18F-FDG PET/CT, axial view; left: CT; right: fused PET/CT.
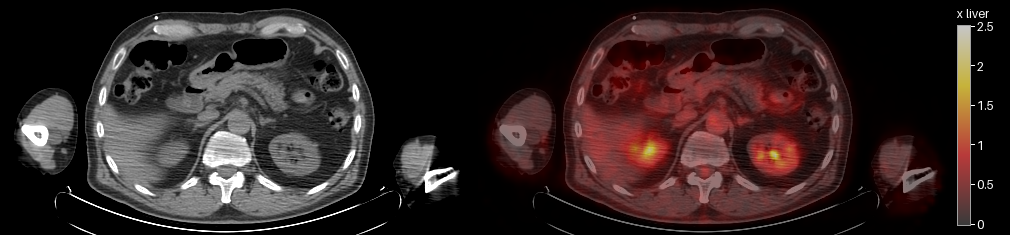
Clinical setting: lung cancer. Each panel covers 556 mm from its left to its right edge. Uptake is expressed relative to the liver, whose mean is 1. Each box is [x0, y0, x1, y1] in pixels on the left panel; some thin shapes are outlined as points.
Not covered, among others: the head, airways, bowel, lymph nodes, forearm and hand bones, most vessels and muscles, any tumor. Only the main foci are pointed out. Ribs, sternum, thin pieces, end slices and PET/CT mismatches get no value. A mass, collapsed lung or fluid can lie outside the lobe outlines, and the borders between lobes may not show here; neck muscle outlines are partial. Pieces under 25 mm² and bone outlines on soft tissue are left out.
Abdomen.
Anatomy and uptake:
- Left adrenal gland: [259, 116, 274, 125]
- Right adrenal gland: [193, 121, 206, 130]
- Left kidney: [268, 134, 318, 175]; mean uptake 0.9 times the liver's
- Right kidney: [159, 143, 186, 165]; mean uptake 1.4 times the liver's
- Liver: [104, 104, 169, 184]
- Pancreas: [205, 72, 288, 111]; mean uptake 0.4 times the liver's
- Stomach: [189, 38, 289, 85]; mean uptake 0.2 times the liver's
- Aorta: [227, 111, 250, 134]; mean uptake 0.8 times the liver's
- Inferior vena cava: [198, 109, 218, 121]
- Portal and splenic vein: [251, 91, 267, 108]
- Left deep back muscles: [233, 185, 296, 212]; mean uptake 0.3 times the liver's
- Right deep back muscles: [162, 187, 219, 212]; mean uptake 0.3 times the liver's
- Left humerus: [424, 170, 452, 190]; mean uptake 0.1 times the liver's
- Right humerus: [22, 125, 48, 145]; mean uptake 0.2 times the liver's
- Vertebrae (parts of two levels): [203, 150, 241, 166] and [237, 172, 243, 182] and [210, 176, 240, 202]
- Right ribs: [113, 50, 124, 68] and [99, 88, 105, 104] and [97, 123, 102, 136] and [107, 157, 117, 172] and [181, 178, 196, 188] and [135, 185, 154, 195]
- Left ribs: [337, 51, 348, 68] and [353, 85, 358, 100] and [355, 116, 360, 131] and [344, 151, 354, 168] and [258, 176, 280, 189] and [307, 184, 326, 194]